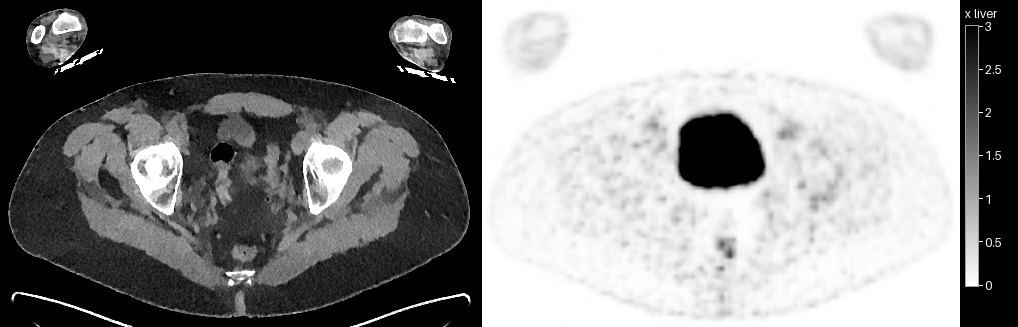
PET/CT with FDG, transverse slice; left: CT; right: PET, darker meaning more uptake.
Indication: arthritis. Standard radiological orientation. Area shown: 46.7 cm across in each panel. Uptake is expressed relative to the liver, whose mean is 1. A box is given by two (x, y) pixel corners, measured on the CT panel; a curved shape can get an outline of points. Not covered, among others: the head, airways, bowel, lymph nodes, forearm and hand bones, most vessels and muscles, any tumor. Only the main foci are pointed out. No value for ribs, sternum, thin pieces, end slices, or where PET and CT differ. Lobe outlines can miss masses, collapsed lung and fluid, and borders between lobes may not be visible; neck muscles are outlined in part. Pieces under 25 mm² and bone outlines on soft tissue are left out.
Pelvic level.
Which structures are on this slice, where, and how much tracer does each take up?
Outlined structures:
- Urinary bladder: (219, 118)-(252, 143) and (245, 160)-(254, 180); peak above 3 times the liver's mean, the top of the scale
- Left external iliac or femoral artery: (307, 122)-(319, 132)
- Right external iliac or femoral artery: (166, 121)-(177, 132)
- Left external iliac or femoral vein: (292, 130)-(308, 154); mean uptake 0.7 times the liver's
- Right external iliac or femoral vein: (175, 128)-(188, 144)
- Left gluteus maximus: outline (392, 202) (396, 202) (399, 209) (390, 231) (327, 255) (288, 280) (270, 283) (264, 278) (270, 265) (320, 228); mean uptake 0.2 times the liver's
- Right gluteus maximus: outline (90, 202) (145, 219) (176, 236) (214, 270) (216, 280) (211, 284) (200, 283) (143, 249) (101, 234) (87, 218); mean uptake 0.2 times the liver's
- Left gluteus medius: (352, 147)-(403, 211); mean uptake 0.3 times the liver's
- Right gluteus medius: (72, 145)-(114, 203); mean uptake 0.3 times the liver's
- Left gluteus minimus: outline (371, 138) (377, 141) (373, 169) (356, 194) (342, 206) (335, 207) (357, 166) (364, 142); mean uptake 0.5 times the liver's
- Right gluteus minimus: (107, 150)-(142, 200); mean uptake 0.4 times the liver's
- Left iliopsoas: (317, 115)-(362, 143); mean uptake 0.3 times the liver's
- Right iliopsoas: (127, 115)-(166, 141); mean uptake 0.2 times the liver's
- Left ilium and acetabulum: (302, 141)-(352, 214); mean uptake 0.3 times the liver's
- Right ilium and acetabulum: (132, 141)-(181, 214); mean uptake 0.3 times the liver's
- Coccyx or lowest sacrum: (227, 270)-(254, 283)
- Right femur: (144, 158)-(163, 176)
Increased uptake in or close to the urinary bladder lies at (196, 113)-(282, 188); peak above 3 times the liver's mean, the top of the scale. The bladder's uptake reaches beyond its CT outline.